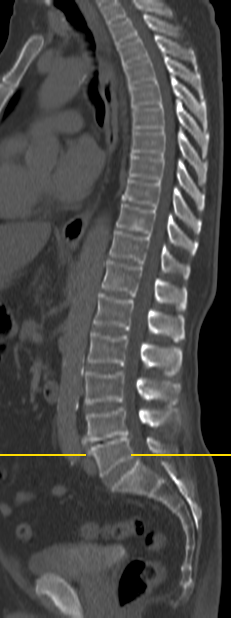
The yellow line on this side view shows where the following axial slice lies.
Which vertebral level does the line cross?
Level: L5.
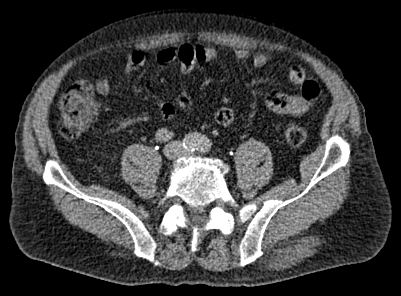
Transverse CT slice, soft-tissue window.
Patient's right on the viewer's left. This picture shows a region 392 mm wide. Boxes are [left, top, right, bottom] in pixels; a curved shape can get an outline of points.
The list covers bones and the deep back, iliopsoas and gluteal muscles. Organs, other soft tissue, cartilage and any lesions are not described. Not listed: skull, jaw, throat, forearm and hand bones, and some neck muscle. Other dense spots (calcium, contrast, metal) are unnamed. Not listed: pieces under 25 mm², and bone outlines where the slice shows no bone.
L5 vertebra: [168, 159, 230, 204] and [208, 216, 225, 232] and [172, 210, 183, 229] and [192, 230, 197, 249]. Left ilium at outline 332,134 347,142 347,163 321,178 304,195 278,207 263,230 260,239 262,253 240,266 240,244 255,214 264,202 285,201 305,189 323,161 326,141. Right ilium: outline 49,159 56,161 63,175 84,193 128,208 156,244 153,260 157,263 138,257 128,228 108,210 56,184 46,183 43,173. Sacrum at [238, 205, 256, 221]. The left deep back muscles are at [201, 236, 234, 269]. Right deep back muscles at [158, 231, 188, 267]. The left gluteus maximus is at [268, 236, 319, 264]. The left gluteus medius is at [266, 168, 348, 243]. Right gluteus medius: outline 51,188 99,208 116,219 130,234 130,244 121,246 67,220 51,200. Left psoas: [234, 141, 270, 190]. Left iliacus: outline 320,142 324,144 324,156 304,187 288,195 260,200 261,194 293,179 306,154. Right psoas at [123, 145, 160, 193]. Right iliacus at [78, 184, 128, 203].